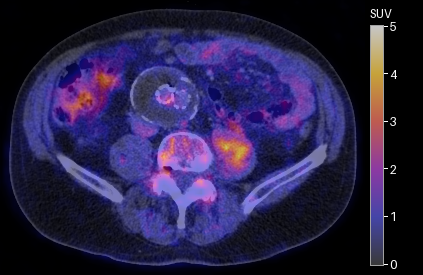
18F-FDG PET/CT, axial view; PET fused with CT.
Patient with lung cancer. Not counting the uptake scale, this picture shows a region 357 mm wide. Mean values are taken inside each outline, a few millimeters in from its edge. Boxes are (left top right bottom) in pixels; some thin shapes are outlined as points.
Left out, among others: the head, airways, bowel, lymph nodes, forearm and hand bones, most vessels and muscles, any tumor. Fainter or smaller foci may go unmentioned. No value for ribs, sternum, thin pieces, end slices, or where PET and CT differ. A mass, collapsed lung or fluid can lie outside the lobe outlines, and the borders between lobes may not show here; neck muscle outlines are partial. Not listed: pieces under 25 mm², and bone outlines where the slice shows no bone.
Lower abdomen, at the iliac crests.
[{"structure": "aorta", "location": "(135 68 194 125)", "uptake": "mean SUV 0.8"}, {"structure": "IVC", "location": "(131 115 157 136)", "uptake": "mean SUV 1.4"}, {"structure": "left paraspinal muscles", "location": "(191 198 239 242)", "uptake": "mean SUV 0.9"}, {"structure": "right paraspinal muscles", "location": "(121 191 174 242)", "uptake": "mean SUV 0.8"}, {"structure": "left gluteus medius", "location": "outline 303,178 304,182 295,188 293,193 286,197 284,201 277,204 263,205 272,195 290,188"}, {"structure": "left psoas muscle", "location": "(212 129 253 176)", "uptake": "mean SUV 2.6"}, {"structure": "right psoas muscle", "location": "(109 135 150 177)", "uptake": "mean SUV 0.9"}, {"structure": "left iliac bone", "location": "outline 322,143 327,145 327,156 321,164 278,185 248,213 243,213 241,203 258,185 301,162", "uptake": "mean SUV 0.9"}, {"structure": "right iliac bone", "location": "outline 58,152 113,186 122,201 112,201 69,173 58,161", "uptake": "mean SUV 0.7"}, {"structure": "vertebrae (parts of two levels)", "location": "(158 132 211 170) and outline 165,177 173,182 181,195 188,194 194,183 208,192 208,199 197,197 185,206 184,227 178,227 180,209 171,194 165,190 158,193 and (154 177 164 190) and (198 180 216 199)", "uptake": "mean SUV 1.9"}]